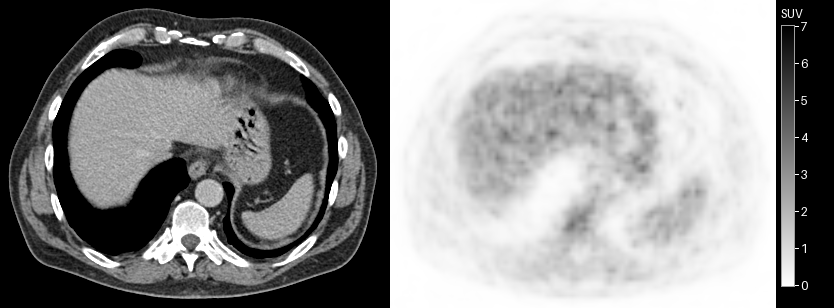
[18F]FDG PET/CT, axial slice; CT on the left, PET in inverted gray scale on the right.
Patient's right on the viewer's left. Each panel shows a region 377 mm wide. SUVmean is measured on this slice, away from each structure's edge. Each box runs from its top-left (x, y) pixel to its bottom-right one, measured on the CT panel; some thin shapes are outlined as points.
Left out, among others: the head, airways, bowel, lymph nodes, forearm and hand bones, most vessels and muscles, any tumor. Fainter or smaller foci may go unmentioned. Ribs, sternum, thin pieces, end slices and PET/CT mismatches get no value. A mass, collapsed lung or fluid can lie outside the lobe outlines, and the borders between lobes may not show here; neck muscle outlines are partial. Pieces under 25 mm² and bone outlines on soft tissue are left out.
Lower chest and upper abdomen.
The liver is at (70, 70) to (231, 205), SUVmean about 2.3. Left lower lobe at outline (320, 115) (333, 118) (336, 126) (336, 171) (322, 216) (310, 233) (277, 256) (255, 257) (243, 253) (227, 239) (223, 222) (227, 215) (237, 239) (260, 251) (273, 251) (294, 243) (314, 223) (323, 203) (329, 165) (328, 134) and (223, 183) to (233, 200). The right lower lobe is at outline (70, 109) (65, 124) (69, 173) (80, 194) (102, 213) (130, 203) (141, 180) (164, 161) (177, 158) (185, 164) (188, 182) (170, 201) (156, 233) (137, 250) (117, 254) (98, 250) (77, 233) (64, 213) (55, 185) (52, 130) (54, 123) (59, 123), SUVmean about 0.3. Right middle lobe at outline (112, 50) (134, 52) (140, 57) (139, 65) (103, 69) (85, 84) (73, 108) (55, 122) (72, 84) (87, 67). Left upper lobe at outline (303, 77) (316, 87) (322, 99) (330, 106) (333, 117) (318, 113) (309, 103) (301, 79). The spleen is at (241, 174) to (313, 239), SUVmean about 1.9. The stomach is at (224, 101) to (270, 182), SUVmean about 2.1. Aorta (195, 178) to (223, 206): SUVmean about 1.5. The inferior vena cava is at (151, 147) to (171, 159). Left deep back muscles, (195, 258) to (253, 282), SUVmean about 1.2. The right deep back muscles are at (127, 260) to (185, 280), SUVmean about 1.2. The vertebrae (parts of two levels) are at (158, 202) to (221, 264) and (181, 254) to (197, 270), SUVmean about 2.4. Right ribs: (81, 41) to (109, 69) and (49, 98) to (60, 119) and (46, 146) to (53, 169) and (52, 195) to (62, 220) and (143, 229) to (171, 258) and (84, 249) to (119, 266). Left ribs at (288, 52) to (308, 76) and (329, 95) to (340, 114) and (338, 137) to (345, 157) and (329, 181) to (336, 205) and outline (212, 231) (227, 249) (246, 263) (237, 265) (223, 257) (209, 240) and (274, 237) to (314, 265).